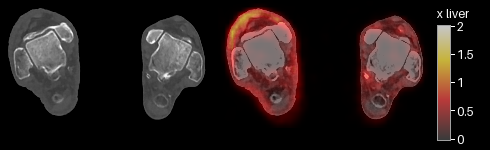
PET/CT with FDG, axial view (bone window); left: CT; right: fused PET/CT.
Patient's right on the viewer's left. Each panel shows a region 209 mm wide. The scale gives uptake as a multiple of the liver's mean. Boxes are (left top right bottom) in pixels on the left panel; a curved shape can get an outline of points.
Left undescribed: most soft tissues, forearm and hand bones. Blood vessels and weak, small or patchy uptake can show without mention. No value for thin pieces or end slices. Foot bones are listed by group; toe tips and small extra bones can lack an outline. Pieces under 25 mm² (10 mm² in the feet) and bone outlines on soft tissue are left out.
Ankle or foot level.
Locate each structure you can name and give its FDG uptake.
| Structure | Location | Uptake |
|---|---|---|
| left fibula | (185 50 202 80) | about 0.1 x liver |
| right fibula | (13 47 33 77) | about 0.1 x liver |
| left tibia | (146 27 167 45) | - |
| right tibia | outline 59,23 67,24 72,30 72,42 68,45 62,45 50,29 33,34 23,42 23,38 30,32 | about 0.2 x liver |
| left tarsal bones | (149 32 193 80) and (157 103 161 105) | about 0.1 x liver |
| right tarsal bones | (25 30 65 74) | about 0.1 x liver |
Focal uptake in the right ankle or foot, next to the right tibia, at (54 16 63 22): up to 1.0 x liver. A blood vessel, other physiologic uptake, inflammation or a lesion can look like this.